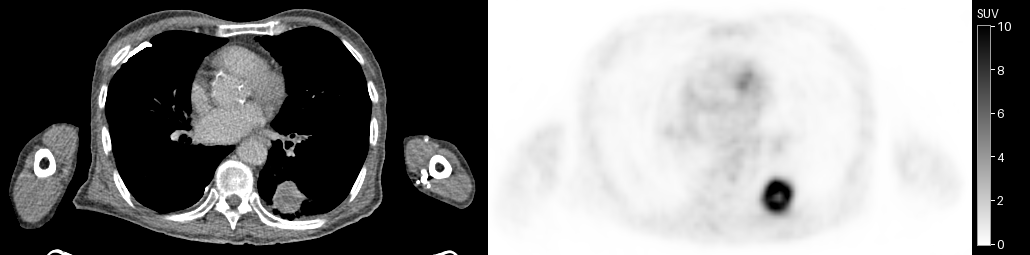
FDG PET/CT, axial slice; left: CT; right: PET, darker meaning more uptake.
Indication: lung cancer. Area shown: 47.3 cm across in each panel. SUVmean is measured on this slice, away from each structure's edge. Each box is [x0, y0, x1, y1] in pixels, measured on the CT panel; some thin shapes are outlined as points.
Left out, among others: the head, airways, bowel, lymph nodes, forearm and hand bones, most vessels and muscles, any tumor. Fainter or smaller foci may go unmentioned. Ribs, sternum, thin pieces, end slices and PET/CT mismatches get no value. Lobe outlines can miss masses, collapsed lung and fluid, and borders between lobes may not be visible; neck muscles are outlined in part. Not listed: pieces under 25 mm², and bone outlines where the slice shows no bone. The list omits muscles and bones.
Thoracic level.
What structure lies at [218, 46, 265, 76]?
Right ventricle, mean SUV 1.3.
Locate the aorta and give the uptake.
At [212, 75, 243, 105] and [236, 138, 268, 165]; mean SUV 1.7.
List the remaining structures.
Upper lobe of the right lung: [147, 30, 223, 56]; mean SUV 0.4
Middle lobe of the right lung: [105, 49, 203, 131]; mean SUV 0.4
Lower lobe of the right lung: [110, 120, 232, 213]; mean SUV 0.4
Lower lobe of the left lung: [258, 118, 368, 213]; mean SUV 0.3
Upper lobe of the left lung: [256, 27, 371, 128]; mean SUV 0.3
Right atrium: [189, 72, 206, 108]; mean SUV 1.6
Left atrium: [198, 101, 266, 142]; mean SUV 1.6
Heart muscle: [247, 66, 286, 100]; mean SUV 3.1
Focal uptake in the left lung field, in or next to the lower lobe of the left lung, at [271, 176, 306, 217]: peak above the display maximum of SUV 10.